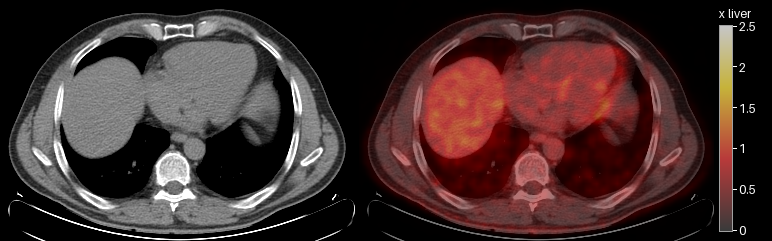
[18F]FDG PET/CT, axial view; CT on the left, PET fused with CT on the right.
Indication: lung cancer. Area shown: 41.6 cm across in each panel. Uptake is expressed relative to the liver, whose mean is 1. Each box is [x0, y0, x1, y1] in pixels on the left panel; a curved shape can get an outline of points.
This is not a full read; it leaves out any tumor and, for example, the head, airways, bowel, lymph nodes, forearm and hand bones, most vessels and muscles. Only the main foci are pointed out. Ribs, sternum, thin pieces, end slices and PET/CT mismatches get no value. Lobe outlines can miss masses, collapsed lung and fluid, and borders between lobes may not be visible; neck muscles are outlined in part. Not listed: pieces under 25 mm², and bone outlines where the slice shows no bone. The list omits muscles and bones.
Lower chest and upper abdomen.
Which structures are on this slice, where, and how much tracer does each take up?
[{"structure": "liver", "location": "[62, 57, 143, 156]", "uptake": "here 1.0 times the whole liver's mean"}, {"structure": "left lower lobe", "location": "[197, 102, 293, 197]", "uptake": "mean uptake 0.3 times the liver's"}, {"structure": "right lower lobe", "location": "[62, 125, 169, 197]", "uptake": "mean uptake 0.5 times the liver's"}, {"structure": "right middle lobe", "location": "[76, 38, 155, 70]", "uptake": "mean uptake 0.2 times the liver's"}, {"structure": "left upper lobe", "location": "[275, 70, 292, 104]"}, {"structure": "myocardium", "location": "outline 236,45 246,45 254,51 257,59 256,73 233,116 223,123 215,124 209,119 228,107 249,75 253,65 251,54 247,50 236,51 223,62 212,81 194,101 189,93 212,62", "uptake": "mean uptake 0.8 times the liver's"}, {"structure": "left atrium", "location": "[177, 106, 205, 129]"}, {"structure": "right atrium", "location": "[142, 69, 186, 120]", "uptake": "mean uptake 0.6 times the liver's"}, {"structure": "left ventricle", "location": "[195, 51, 252, 118]", "uptake": "mean uptake 0.6 times the liver's"}, {"structure": "right ventricle", "location": "[165, 41, 232, 92]", "uptake": "mean uptake 0.6 times the liver's"}, {"structure": "aorta", "location": "[184, 138, 206, 159]", "uptake": "mean uptake 0.6 times the liver's"}, {"structure": "inferior vena cava", "location": "[163, 114, 176, 122]"}]